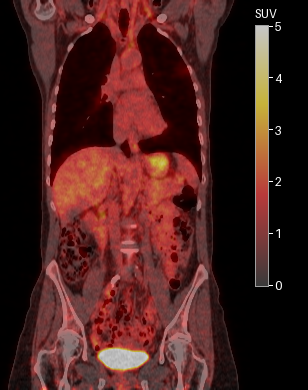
[18F]FDG PET/CT, coronal reformat; fused image.
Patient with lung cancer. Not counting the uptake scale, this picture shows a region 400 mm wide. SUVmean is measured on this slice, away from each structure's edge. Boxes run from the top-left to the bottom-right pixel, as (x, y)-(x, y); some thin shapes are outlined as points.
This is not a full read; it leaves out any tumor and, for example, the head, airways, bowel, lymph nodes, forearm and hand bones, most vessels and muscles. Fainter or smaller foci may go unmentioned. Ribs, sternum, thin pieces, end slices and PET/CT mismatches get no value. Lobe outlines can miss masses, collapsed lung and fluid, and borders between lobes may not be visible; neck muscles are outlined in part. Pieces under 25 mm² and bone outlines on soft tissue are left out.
The plane lies in the middle of the trunk.
| Structure | Location | Uptake |
|---|---|---|
| right adrenal gland | (107, 176)-(116, 196) | - |
| urinary bladder | (103, 345)-(147, 368) | peak over SUV 5, where the scale ends |
| right kidney | (83, 212)-(97, 231) | - |
| liver | (53, 148)-(126, 226) | SUVmean about 2.0 |
| left lower lobe | (139, 107)-(200, 177) | SUVmean about 0.4 |
| right lower lobe | (50, 101)-(113, 183) and (122, 142)-(128, 153) | SUVmean about 0.4 |
| right middle lobe | (57, 90)-(111, 111) | SUVmean about 0.5 |
| left upper lobe | (138, 24)-(195, 117) | SUVmean about 0.4 |
| right upper lobe | (58, 22)-(114, 93) | SUVmean about 0.4 |
| pancreas | (146, 180)-(182, 203) | SUVmean about 2.0 |
| spleen | (172, 154)-(198, 186) | SUVmean about 1.5 |
| stomach | (145, 154)-(167, 177) | SUVmean about 2.9 |
| myocardium | outline (152, 109) (157, 109) (162, 114) (165, 118) (166, 126) (162, 134) (148, 138) (140, 134) (138, 127) (146, 131) (154, 131) (158, 128) (160, 125) (159, 120) | SUVmean about 1.4 |
| left atrium | (119, 92)-(151, 125) | SUVmean about 1.5 |
| right atrium | (113, 114)-(128, 134) | SUVmean about 1.5 |
| left ventricle | (140, 111)-(159, 130) | SUVmean about 1.7 |
| aorta | (123, 156)-(141, 211) and (122, 51)-(141, 68) | SUVmean about 1.6 |
| left iliac artery | (134, 264)-(142, 280) and (152, 306)-(155, 312) | - |
| right iliac artery | (103, 276)-(118, 293) and (95, 304)-(99, 308) | - |
| left iliac vein | (122, 272)-(132, 280) and (155, 319)-(160, 329) | - |
| right iliac vein | (91, 309)-(97, 320) | - |
| inferior vena cava | (107, 193)-(118, 245) and (111, 129)-(125, 158) and (114, 249)-(121, 258) | SUVmean about 1.6 |
| pulmonary artery | (107, 71)-(145, 89) | SUVmean about 1.6 |
| left gluteus medius | (196, 281)-(210, 351) | SUVmean about 0.7 |
| right gluteus medius | (34, 277)-(53, 350) | SUVmean about 0.7 |
| left gluteus minimus | (187, 296)-(200, 351) | SUVmean about 0.7 |
| right gluteus minimus | outline (54, 289) (60, 296) (62, 316) (55, 336) (45, 348) (42, 348) (51, 331) (54, 315) (56, 314) | SUVmean about 0.7 |
| left iliopsoas | outline (144, 234) (147, 238) (151, 261) (165, 279) (168, 301) (172, 302) (178, 292) (182, 291) (191, 281) (191, 286) (182, 303) (166, 323) (159, 318) (152, 303) (152, 294) (150, 293) (150, 285) (143, 258) | SUVmean about 0.7 |
| right iliopsoas | (64, 262)-(104, 321) | SUVmean about 0.7 |
| left ilium and acetabulum | outline (199, 264) (202, 264) (207, 276) (196, 287) (187, 309) (185, 329) (190, 340) (188, 342) (175, 340) (170, 346) (166, 346) (163, 349) (163, 361) (159, 363) (164, 330) (175, 316) (190, 290) | SUVmean about 0.9 |
| left inferior pubic (ischiopubic) ramus | (140, 379)-(148, 389) | - |
| right ilium and acetabulum | outline (53, 259) (67, 299) (82, 324) (86, 343) (86, 359) (83, 359) (80, 347) (72, 338) (57, 335) (63, 321) (63, 307) (56, 283) (46, 273) (46, 268) | SUVmean about 1.0 |
| right inferior pubic (ischiopubic) ramus | (98, 379)-(104, 389) | - |
| left clavicle | (157, 13)-(165, 21) | - |
| right clavicle | (86, 15)-(93, 21) | - |
| left femur | (166, 337)-(206, 389) | SUVmean about 0.6 |
| right femur | (34, 336)-(79, 389) | SUVmean about 0.5 |
| right humerus | (35, 0)-(54, 20) | SUVmean about 0.5 |
| vertebrae (parts of two levels) | (129, 225)-(135, 226) and (122, 238)-(133, 243) and (120, 249)-(137, 258) | - |
| right ribs | (81, 28)-(91, 35) and (68, 43)-(72, 50) and (59, 67)-(61, 74) and (54, 86)-(57, 93) and (52, 105)-(55, 111) and (51, 120)-(55, 128) and (48, 135)-(52, 145) and (47, 156)-(50, 164) and (46, 176)-(49, 185) and (50, 201)-(55, 209) | - |
| left ribs | (157, 28)-(167, 36) and (177, 47)-(181, 55) and (187, 66)-(191, 74) and (193, 82)-(196, 91) and (196, 99)-(199, 108) and (197, 116)-(200, 125) and (199, 133)-(202, 143) and (200, 154)-(203, 164) and (201, 174)-(204, 183) and (197, 201)-(200, 209) | - |